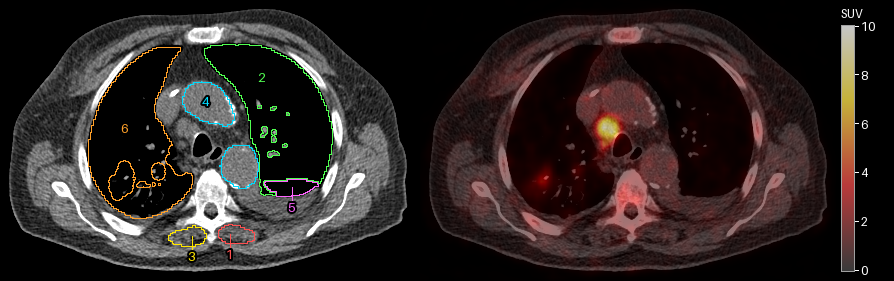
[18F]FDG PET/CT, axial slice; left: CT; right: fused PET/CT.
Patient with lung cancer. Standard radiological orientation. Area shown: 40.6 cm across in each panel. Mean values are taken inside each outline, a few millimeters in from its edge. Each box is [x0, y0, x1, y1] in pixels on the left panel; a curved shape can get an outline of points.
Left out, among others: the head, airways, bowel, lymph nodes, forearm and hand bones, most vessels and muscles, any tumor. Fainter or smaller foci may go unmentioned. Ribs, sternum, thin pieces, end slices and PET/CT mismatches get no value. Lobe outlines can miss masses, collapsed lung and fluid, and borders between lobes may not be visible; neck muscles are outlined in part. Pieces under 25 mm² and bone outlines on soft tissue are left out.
Thoracic level.
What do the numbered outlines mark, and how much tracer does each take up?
1: left deep back muscles, SUVmean 0.7
2: left upper lobe, SUVmean 0.3
3: right deep back muscles, SUVmean 0.7
4: aorta, SUVmean 1.2
5: left lower lobe
6: right upper lobe, SUVmean 0.5
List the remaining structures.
Left scapula: outline 356,173 361,173 364,177 358,185 347,192 342,207 308,234 308,231 319,220 330,216 340,206 346,186
Right scapula: outline 54,182 64,183 78,204 82,215 97,228 111,233 115,239 85,221 69,197 55,192 52,187
Sternum: [188, 27, 221, 42]
Vertebrae (parts of two levels): [207, 170, 215, 174] and [176, 173, 238, 232] and [207, 233, 214, 240]; SUVmean 2.8
Right ribs: [91, 55, 131, 109] and [79, 147, 90, 189] and [186, 198, 192, 207] and [104, 213, 142, 234]
Left ribs: [292, 55, 326, 89] and [332, 112, 341, 146] and [322, 164, 337, 197] and [227, 197, 237, 209]
Focal uptake in the chest, right of the midline, next to the aorta, at [176, 115, 200, 146]: peak SUV 9.3 in this picture.